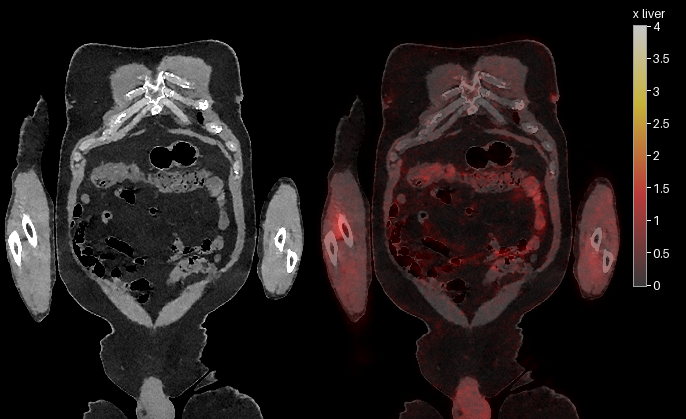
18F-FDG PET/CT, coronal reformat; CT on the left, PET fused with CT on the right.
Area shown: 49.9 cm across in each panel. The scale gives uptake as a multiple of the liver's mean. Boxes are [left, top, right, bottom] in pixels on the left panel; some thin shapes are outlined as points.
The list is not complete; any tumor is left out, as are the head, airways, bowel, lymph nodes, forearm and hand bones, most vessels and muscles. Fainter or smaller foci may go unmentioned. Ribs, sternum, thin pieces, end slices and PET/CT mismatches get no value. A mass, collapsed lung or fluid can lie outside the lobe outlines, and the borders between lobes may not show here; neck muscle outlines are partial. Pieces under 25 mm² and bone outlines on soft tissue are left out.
The plane lies in the front part of the trunk.
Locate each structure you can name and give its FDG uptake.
The upper lobe of the left lung is at [198, 114, 201, 119]. Stomach with its contents [149, 140, 198, 168]: about 0.1 x liver. The sternum is at [143, 71, 164, 114]. Left rib: [202, 100, 206, 109].